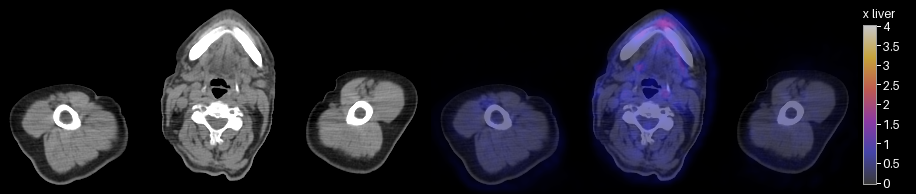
FDG PET/CT, transverse slice; CT on the left, PET fused with CT on the right.
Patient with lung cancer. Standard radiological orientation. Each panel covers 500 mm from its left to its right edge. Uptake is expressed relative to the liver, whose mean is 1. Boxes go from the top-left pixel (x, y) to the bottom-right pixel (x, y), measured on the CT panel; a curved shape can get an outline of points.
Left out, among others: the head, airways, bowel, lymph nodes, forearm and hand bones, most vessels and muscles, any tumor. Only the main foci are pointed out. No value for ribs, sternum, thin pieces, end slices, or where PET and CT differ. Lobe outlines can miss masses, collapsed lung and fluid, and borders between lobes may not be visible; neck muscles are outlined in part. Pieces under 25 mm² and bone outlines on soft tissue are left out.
Level of the middle cervical spine.
| Structure | Location | Uptake |
|---|---|---|
| left humerus | (346, 101) to (372, 124) | mean uptake 0.4 times the liver's |
| right humerus | (54, 105) to (79, 129) | mean uptake 0.4 times the liver's |
| cervical vertebrae (parts of two levels) | (192, 103) to (241, 143) and (193, 105) to (201, 108) and (192, 112) to (201, 117) | mean uptake 0.5 times the liver's |
Focal uptake at the level of the middle of the neck, over 4 cm in front of the spine, at (227, 20) to (239, 27): peak uptake 1.6 times the liver's mean.